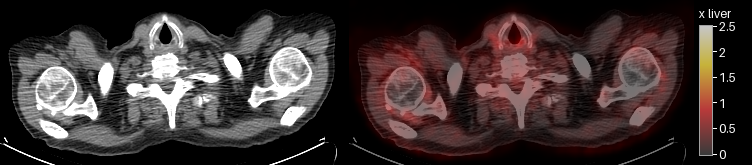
18F-FDG PET/CT, transverse slice; left: CT; right: fused PET/CT.
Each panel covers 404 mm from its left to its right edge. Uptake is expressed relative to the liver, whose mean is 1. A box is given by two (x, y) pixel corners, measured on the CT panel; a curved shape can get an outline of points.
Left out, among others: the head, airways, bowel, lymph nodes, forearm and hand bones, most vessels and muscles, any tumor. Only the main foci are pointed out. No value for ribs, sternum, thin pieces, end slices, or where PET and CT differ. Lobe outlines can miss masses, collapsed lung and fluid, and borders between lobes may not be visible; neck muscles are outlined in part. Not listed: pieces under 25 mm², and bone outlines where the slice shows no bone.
The slice passes through the thoracic inlet.
| Structure | Location | Uptake |
|---|---|---|
| left paraspinal muscles | (177, 97)-(198, 123) | about 0.2 x liver |
| right paraspinal muscles | (142, 99)-(165, 122) | about 0.3 x liver |
| left clavicle | (225, 55)-(240, 77) | - |
| right clavicle | (99, 64)-(112, 93) | - |
| left humerus | (269, 47)-(311, 93) | about 0.1 x liver |
| right humerus | (35, 67)-(76, 114) | about 0.2 x liver |
| left scapula | (250, 84)-(289, 106) and (281, 105)-(304, 124) | about 0.2 x liver |
| right scapula | (61, 96)-(97, 118) and (40, 119)-(66, 137) | about 0.3 x liver |
| vertebrae (parts of four levels) | (153, 54)-(173, 61) and (136, 59)-(186, 78) and outline (179, 79) (192, 82) (193, 87) (187, 89) (178, 100) (174, 109) (173, 127) (169, 124) (167, 108) (159, 98) (133, 95) (139, 86) (147, 88) (153, 84) (169, 95) and (194, 97)-(201, 105) | about 0.4 x liver |
| right rib | (127, 84)-(140, 94) | - |
| left ribs | (188, 73)-(217, 82) and (203, 96)-(209, 101) | - |